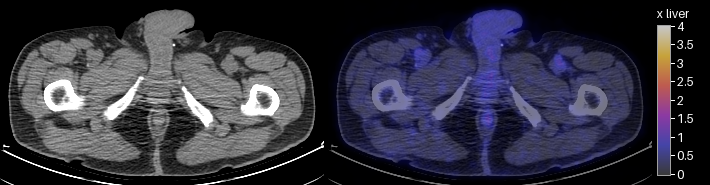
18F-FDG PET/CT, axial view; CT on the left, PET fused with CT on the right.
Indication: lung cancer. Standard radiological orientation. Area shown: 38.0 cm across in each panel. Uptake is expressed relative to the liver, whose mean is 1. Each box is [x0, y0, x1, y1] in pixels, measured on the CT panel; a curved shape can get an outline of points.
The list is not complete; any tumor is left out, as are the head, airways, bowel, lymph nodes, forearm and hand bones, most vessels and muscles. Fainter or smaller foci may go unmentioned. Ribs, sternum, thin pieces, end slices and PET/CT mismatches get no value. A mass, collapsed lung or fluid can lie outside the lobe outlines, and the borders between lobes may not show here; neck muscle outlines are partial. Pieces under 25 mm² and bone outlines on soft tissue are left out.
Pelvis.
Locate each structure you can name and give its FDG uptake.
[{"structure": "left gluteus maximus", "location": "[179, 127, 275, 163]", "uptake": "mean uptake 0.3 times the liver's"}, {"structure": "right gluteus maximus", "location": "[39, 125, 136, 159]", "uptake": "mean uptake 0.3 times the liver's"}, {"structure": "left inferior pubic (ischiopubic) ramus and ischium", "location": "outline 182,87 211,115 212,119 207,126 191,110", "uptake": "mean uptake 0.2 times the liver's"}, {"structure": "right inferior pubic (ischiopubic) ramus and ischium", "location": "outline 139,77 142,79 129,103 114,118 108,119 104,112 123,97"}, {"structure": "left femur", "location": "[241, 84, 279, 116]", "uptake": "mean uptake 0.2 times the liver's"}, {"structure": "right femur", "location": "[43, 79, 84, 111]", "uptake": "mean uptake 0.4 times the liver's"}]